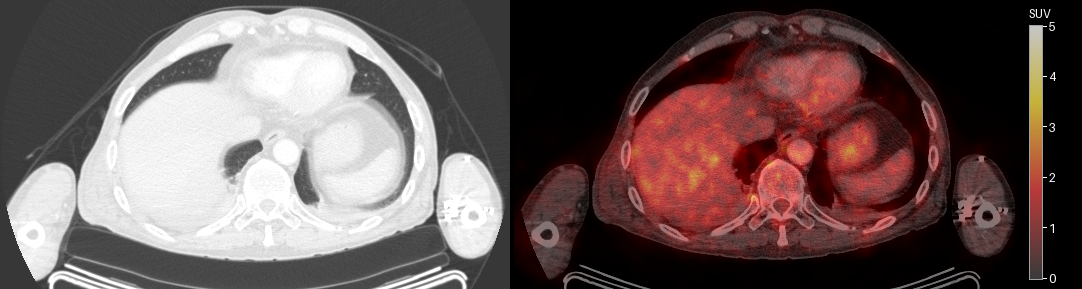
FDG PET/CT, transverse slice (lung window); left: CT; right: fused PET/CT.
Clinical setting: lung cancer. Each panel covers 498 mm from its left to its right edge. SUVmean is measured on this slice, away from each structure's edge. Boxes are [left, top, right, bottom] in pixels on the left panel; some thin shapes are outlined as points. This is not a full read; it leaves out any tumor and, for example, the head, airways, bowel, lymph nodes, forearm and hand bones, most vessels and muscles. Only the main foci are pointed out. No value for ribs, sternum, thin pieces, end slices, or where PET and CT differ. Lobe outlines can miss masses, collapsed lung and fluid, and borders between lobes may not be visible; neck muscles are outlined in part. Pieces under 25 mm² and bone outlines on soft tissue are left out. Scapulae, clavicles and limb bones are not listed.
Level of the lung bases and upper abdomen.
| Structure | Location | Uptake |
|---|---|---|
| liver | [121, 84, 243, 209] | mean SUV 1.7 |
| lower lobe of the left lung | outline 385,93 399,93 407,107 414,133 413,166 396,199 379,209 365,209 361,207 390,196 405,173 403,134 388,111 372,103 371,96 and [294, 148, 319, 207] | mean SUV 0.5 |
| lower lobe of the right lung | [224, 139, 262, 183] | - |
| middle lobe of the right lung | outline 224,43 230,47 210,79 167,84 144,98 130,113 124,113 135,93 158,71 181,57 | mean SUV 0.3 |
| upper lobe of the left lung | [349, 48, 397, 95] | mean SUV 0.2 |
| spleen | [324, 148, 397, 198] | mean SUV 1.3 |
| stomach with its contents | [315, 119, 362, 166] | mean SUV 2.0 |
| heart muscle | [286, 53, 348, 113] | mean SUV 1.6 |
| left ventricle | [308, 59, 340, 96] | mean SUV 1.3 |
| right ventricle | [243, 50, 319, 98] | mean SUV 1.0 |
| aorta | [272, 139, 299, 164] | mean SUV 1.9 |
| IVC | [226, 116, 259, 141] | mean SUV 1.1 |
| left paraspinal muscles | [274, 225, 330, 246] | mean SUV 0.6 |
| right paraspinal muscles | [209, 224, 262, 244] | mean SUV 0.6 |
| vertebrae (parts of two levels) | [235, 159, 299, 229] and [264, 225, 273, 244] | mean SUV 1.3 |
| right ribs | [115, 87, 134, 113] and [107, 140, 116, 167] and [114, 187, 128, 210] and outline 239,196 244,198 245,207 238,215 211,232 197,235 198,231 224,217 235,206 and [144, 224, 173, 240] | - |
| left ribs | [408, 100, 420, 129] and [415, 147, 424, 170] and [403, 180, 414, 201] and outline 293,195 306,211 326,224 330,224 334,229 317,226 293,212 289,206 and [358, 216, 380, 230] | - |